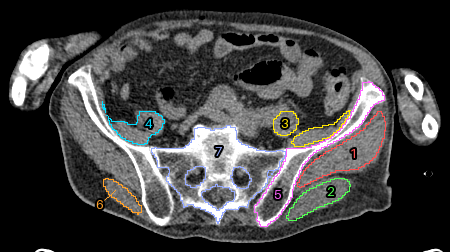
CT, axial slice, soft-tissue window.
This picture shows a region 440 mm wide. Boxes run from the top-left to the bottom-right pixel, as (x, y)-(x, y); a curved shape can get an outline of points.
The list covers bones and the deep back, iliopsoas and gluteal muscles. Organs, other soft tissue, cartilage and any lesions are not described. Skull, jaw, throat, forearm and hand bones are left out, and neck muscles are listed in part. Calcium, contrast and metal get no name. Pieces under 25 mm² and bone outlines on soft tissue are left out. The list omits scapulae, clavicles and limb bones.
Pelvis.
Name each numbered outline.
1: left gluteus medius
2: left gluteus maximus
3: left psoas and iliacus
4: right iliopsoas
5: left hip bone
6: right gluteus maximus
7: sacrum
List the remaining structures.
Right hip bone: outline (82, 67) (90, 73) (99, 109) (111, 129) (129, 144) (150, 148) (151, 160) (172, 199) (172, 212) (164, 224) (156, 223) (146, 211) (134, 162) (92, 120) (82, 93) (69, 81) (69, 76)
Left deep back muscles: (228, 213)-(248, 224)
Right deep back muscles: (177, 208)-(210, 224)
Right gluteus medius: outline (66, 105) (87, 119) (96, 134) (133, 167) (135, 186) (128, 186) (109, 174) (86, 154) (63, 114)
Right gluteus minimus: (72, 93)-(84, 114)